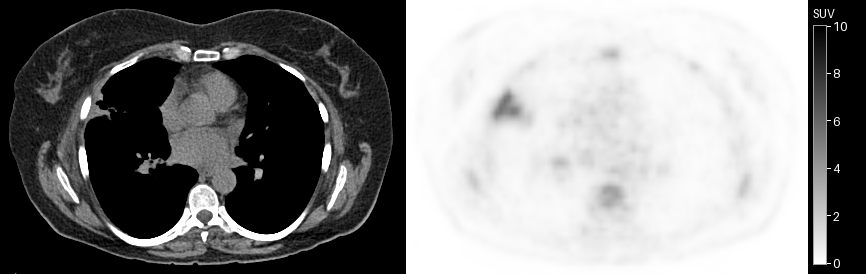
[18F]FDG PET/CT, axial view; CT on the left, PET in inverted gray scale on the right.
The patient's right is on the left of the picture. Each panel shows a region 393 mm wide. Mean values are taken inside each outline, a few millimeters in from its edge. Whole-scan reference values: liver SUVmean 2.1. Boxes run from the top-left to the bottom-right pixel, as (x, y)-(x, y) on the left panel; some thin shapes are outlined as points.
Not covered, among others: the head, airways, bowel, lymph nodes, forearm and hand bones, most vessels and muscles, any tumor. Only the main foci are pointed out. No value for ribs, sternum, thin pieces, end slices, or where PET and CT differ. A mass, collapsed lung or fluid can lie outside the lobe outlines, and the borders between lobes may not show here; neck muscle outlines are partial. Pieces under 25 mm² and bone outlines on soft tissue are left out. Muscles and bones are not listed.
Chest.
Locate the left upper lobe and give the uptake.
At (216, 55)-(323, 153); SUVmean 0.3, well below the liver.
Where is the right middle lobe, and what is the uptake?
At (102, 60)-(177, 139); SUVmean 0.5, well below the liver.
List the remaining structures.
Left lower lobe: (226, 131)-(323, 233); SUVmean 0.3, well below the liver
Aorta: (183, 98)-(212, 125) and (212, 168)-(237, 193); SUVmean 1.2, below the liver
Junction of the right ventricular outflow tract and the main pulmonary artery: (196, 72)-(237, 110); SUVmean 0.9, below the liver
Right lower lobe: (86, 121)-(193, 238); SUVmean 0.4, well below the liver
Right atrium: (159, 91)-(178, 128); SUVmean 1.2, below the liver
Left atrium: (175, 131)-(223, 165); SUVmean 1.2, below the liver
A focus of increased uptake lies in the right lung field, in or next to the right middle lobe, at (87, 91)-(115, 120); peak SUV 5.4 in this picture.